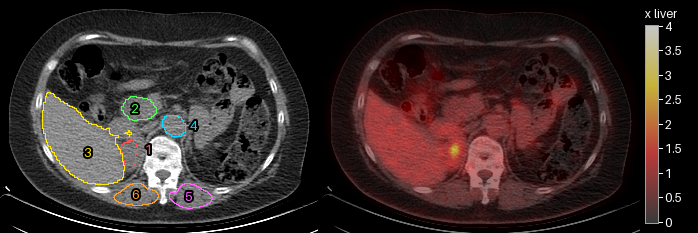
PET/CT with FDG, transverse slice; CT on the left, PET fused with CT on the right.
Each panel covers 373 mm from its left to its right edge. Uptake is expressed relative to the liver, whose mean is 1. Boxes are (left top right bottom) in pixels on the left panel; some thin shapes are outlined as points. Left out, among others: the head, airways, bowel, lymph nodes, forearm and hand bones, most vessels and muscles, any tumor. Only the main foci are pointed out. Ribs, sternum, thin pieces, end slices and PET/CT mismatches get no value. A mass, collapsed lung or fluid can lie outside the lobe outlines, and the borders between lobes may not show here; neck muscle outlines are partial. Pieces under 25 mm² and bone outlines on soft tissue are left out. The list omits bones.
The slice passes through the abdomen.
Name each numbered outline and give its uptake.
1: right kidney
2: pancreas, mean uptake 0.8 times the liver's
3: liver, mean uptake on this slice 1.1 times the whole liver's mean
4: aorta, mean uptake 0.8 times the liver's
5: left deep back muscles, mean uptake 0.4 times the liver's
6: right deep back muscles, mean uptake 0.5 times the liver's
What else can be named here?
Stomach: (152 62 160 64)
Inferior vena cava: (141 121 156 131)
Increased uptake in or close to the right kidney lies at (128 144 136 156); peak uptake 3.0 times the liver's mean.